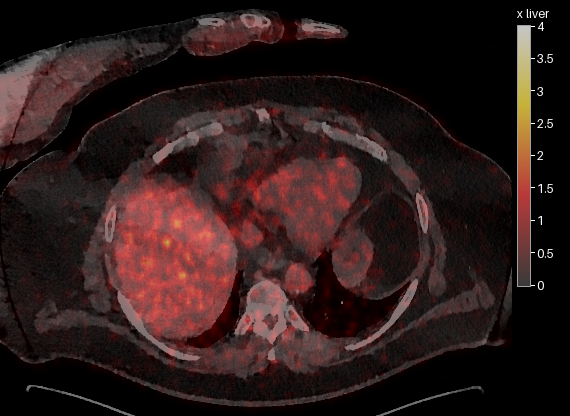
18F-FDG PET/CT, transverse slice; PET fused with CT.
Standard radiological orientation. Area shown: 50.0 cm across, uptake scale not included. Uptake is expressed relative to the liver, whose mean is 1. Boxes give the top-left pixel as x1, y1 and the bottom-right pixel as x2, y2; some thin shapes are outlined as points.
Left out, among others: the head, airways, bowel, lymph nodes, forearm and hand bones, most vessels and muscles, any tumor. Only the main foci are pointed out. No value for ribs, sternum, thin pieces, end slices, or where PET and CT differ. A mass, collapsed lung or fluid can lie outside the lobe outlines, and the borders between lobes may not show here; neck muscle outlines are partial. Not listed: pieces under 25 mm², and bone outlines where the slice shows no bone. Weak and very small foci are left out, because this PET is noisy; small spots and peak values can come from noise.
Lower chest and upper abdomen.
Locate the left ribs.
At x1=368 y1=142 x2=385 y2=159 and x1=415 y1=192 x2=427 y2=231 and outline 415,279 416,288 410,302 384,332 365,344 346,348 377,333 392,318 and x1=286 y1=306 x2=309 y2=331.
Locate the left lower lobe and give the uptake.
At x1=304 y1=251 x2=403 y2=336; mean uptake 0.2 times the liver's.
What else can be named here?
Right ribs: x1=154 y1=152 x2=163 y2=161 and x1=104 y1=205 x2=114 y2=241 and outline 118,291 136,313 143,330 149,336 169,349 197,358 178,358 143,335 127,318 118,301 and x1=234 y1=312 x2=251 y2=334
Left ventricle: x1=331 y1=169 x2=351 y2=198
Myocardium: x1=286 y1=160 x2=360 y2=247; mean uptake 0.6 times the liver's
Left deep back muscles: x1=277 y1=333 x2=328 y2=364; mean uptake 0.4 times the liver's
Vertebrae (parts of three levels): x1=247 y1=282 x2=286 y2=329 and x1=255 y1=327 x2=284 y2=343 and x1=269 y1=350 x2=274 y2=358; mean uptake 0.5 times the liver's
Liver: x1=113 y1=179 x2=237 y2=338; here 1.0 times the whole liver's mean
Right ventricle: x1=257 y1=159 x2=330 y2=210; mean uptake 0.6 times the liver's
Right deep back muscles: x1=215 y1=336 x2=267 y2=368; mean uptake 0.4 times the liver's
Aorta: x1=285 y1=264 x2=312 y2=292; mean uptake 0.8 times the liver's
Stomach: x1=333 y1=227 x2=375 y2=287; mean uptake 0.4 times the liver's
Right lower lobe: outline 238,273 241,277 234,323 214,343 193,346 190,340 208,331 226,309
Inferior vena cava: x1=239 y1=224 x2=261 y2=244; mean uptake 0.7 times the liver's